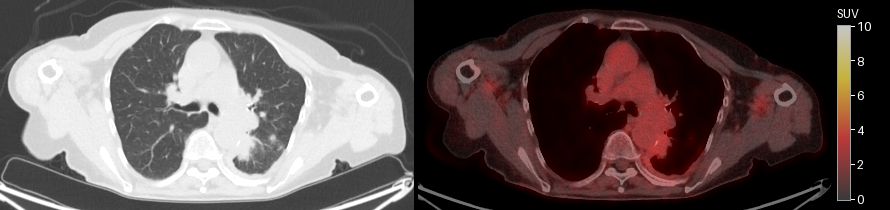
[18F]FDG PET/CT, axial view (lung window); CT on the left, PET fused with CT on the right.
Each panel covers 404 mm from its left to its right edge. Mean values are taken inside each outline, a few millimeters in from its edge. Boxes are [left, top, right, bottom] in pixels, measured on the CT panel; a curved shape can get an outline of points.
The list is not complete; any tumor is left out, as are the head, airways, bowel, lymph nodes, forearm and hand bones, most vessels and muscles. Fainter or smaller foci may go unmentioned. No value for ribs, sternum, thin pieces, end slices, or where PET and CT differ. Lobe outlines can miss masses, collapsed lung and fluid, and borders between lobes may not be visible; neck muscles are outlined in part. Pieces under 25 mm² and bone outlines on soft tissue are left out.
The slice passes through the chest.
[{"structure": "left lower lobe", "location": "[232, 130, 283, 175]", "uptake": "SUVmean 1.2"}, {"structure": "right lower lobe", "location": "[121, 112, 208, 180]", "uptake": "SUVmean 0.6"}, {"structure": "left upper lobe", "location": "[215, 32, 305, 149]", "uptake": "SUVmean 0.6"}, {"structure": "right upper lobe", "location": "[110, 24, 200, 141]", "uptake": "SUVmean 0.5"}, {"structure": "aorta", "location": "[214, 119, 250, 151] and [189, 41, 219, 72]", "uptake": "SUVmean 2.9"}, {"structure": "pulmonary artery", "location": "[199, 66, 252, 125]", "uptake": "SUVmean 2.7"}, {"structure": "left deep back muscles", "location": "[209, 177, 232, 190]"}, {"structure": "right deep back muscles", "location": "[176, 177, 199, 189]", "uptake": "SUVmean 1.5"}, {"structure": "left humerus", "location": "[357, 84, 377, 106]", "uptake": "SUVmean 0.6"}, {"structure": "right humerus", "location": "[38, 59, 61, 82]", "uptake": "SUVmean 0.7"}, {"structure": "left scapula", "location": "[267, 158, 302, 191]"}, {"structure": "right scapula", "location": "[100, 147, 131, 191]"}, {"structure": "sternum", "location": "[193, 19, 228, 30]"}, {"structure": "vertebra", "location": "[186, 132, 217, 160] and [187, 170, 218, 183]", "uptake": "SUVmean 1.8"}, {"structure": "right ribs", "location": "[105, 73, 109, 87] and [106, 100, 110, 112] and [110, 121, 115, 135] and [119, 150, 126, 167] and [166, 159, 187, 183]"}, {"structure": "left ribs", "location": "[266, 37, 281, 56] and [305, 79, 311, 90] and [305, 98, 309, 106] and [299, 112, 303, 122] and [287, 136, 293, 153] and [217, 159, 262, 185]"}]